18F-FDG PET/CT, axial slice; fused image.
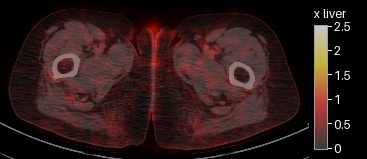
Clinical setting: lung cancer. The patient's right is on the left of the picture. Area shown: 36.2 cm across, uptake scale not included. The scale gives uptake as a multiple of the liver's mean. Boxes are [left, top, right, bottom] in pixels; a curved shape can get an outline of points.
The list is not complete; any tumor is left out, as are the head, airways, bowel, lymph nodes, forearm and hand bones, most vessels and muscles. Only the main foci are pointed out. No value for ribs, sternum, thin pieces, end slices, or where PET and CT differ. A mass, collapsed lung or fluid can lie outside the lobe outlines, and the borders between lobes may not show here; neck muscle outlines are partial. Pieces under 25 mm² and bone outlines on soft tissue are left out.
Upper thighs.
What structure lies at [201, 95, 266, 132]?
Left gluteus maximus, mean uptake 0.2 times the liver's.
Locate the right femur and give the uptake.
At [52, 53, 79, 78]; mean uptake 0.3 times the liver's.
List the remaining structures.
Left femur: [229, 61, 254, 88]; mean uptake 0.2 times the liver's
Right gluteus maximus: [38, 85, 103, 129]; mean uptake 0.2 times the liver's